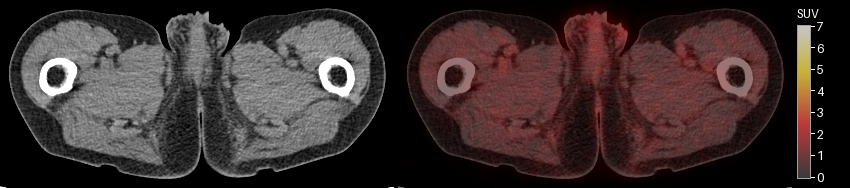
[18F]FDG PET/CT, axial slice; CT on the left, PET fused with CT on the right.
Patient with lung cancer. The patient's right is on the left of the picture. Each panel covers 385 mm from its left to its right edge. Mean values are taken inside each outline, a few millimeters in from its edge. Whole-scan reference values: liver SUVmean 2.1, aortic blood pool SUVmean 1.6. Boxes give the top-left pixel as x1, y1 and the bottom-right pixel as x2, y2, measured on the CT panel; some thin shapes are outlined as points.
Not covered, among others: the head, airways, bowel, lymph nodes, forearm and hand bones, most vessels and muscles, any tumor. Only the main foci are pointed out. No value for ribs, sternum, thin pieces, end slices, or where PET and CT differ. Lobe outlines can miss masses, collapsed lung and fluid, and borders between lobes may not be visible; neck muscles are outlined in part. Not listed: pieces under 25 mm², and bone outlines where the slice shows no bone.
Upper thighs.
[{"structure": "left gluteus maximus", "location": "x1=250 y1=102 x2=341 y2=155", "uptake": "SUVmean 0.7"}, {"structure": "right gluteus maximus", "location": "x1=59 y1=107 x2=153 y2=158", "uptake": "SUVmean 0.7"}, {"structure": "left femur", "location": "x1=319 y1=57 x2=354 y2=96", "uptake": "SUVmean 0.6"}, {"structure": "right femur", "location": "x1=39 y1=57 x2=76 y2=95", "uptake": "SUVmean 0.6"}]